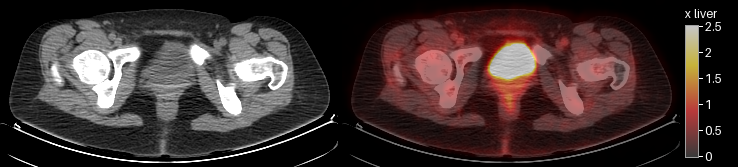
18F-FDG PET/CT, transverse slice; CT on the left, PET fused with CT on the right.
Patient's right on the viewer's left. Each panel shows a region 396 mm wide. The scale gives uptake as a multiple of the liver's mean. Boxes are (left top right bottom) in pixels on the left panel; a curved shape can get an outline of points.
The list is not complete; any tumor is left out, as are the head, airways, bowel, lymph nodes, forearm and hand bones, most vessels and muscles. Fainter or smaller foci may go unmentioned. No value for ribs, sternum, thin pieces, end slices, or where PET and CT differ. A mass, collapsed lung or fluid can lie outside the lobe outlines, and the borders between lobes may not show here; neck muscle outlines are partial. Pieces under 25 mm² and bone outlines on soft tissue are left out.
Pelvis.
Urinary bladder, (145 42 194 79), peak above 2.5 times the liver's mean, the top of the scale. Left femoral artery at (220 38 225 44). Right external iliac or femoral artery at (109 33 115 39). The left femoral vein is at (214 41 220 47). Right external iliac or femoral vein at (114 38 122 45). The left gluteus maximus is at outline 282,89 289,91 287,102 249,125 229,131 197,131 193,126 202,117 235,118 259,97, mean uptake 0.3 times the liver's. Right gluteus maximus, outline 47,84 78,95 93,111 101,115 133,116 140,122 131,126 115,126 72,114 43,99 42,90, mean uptake 0.3 times the liver's. Right gluteus medius (41 41 54 77): mean uptake 0.5 times the liver's. Left iliopsoas, (229 37 254 56), mean uptake 0.4 times the liver's. Right iliopsoas (85 26 109 47): mean uptake 0.4 times the liver's. Left ischium, (217 81 240 114), mean uptake 0.5 times the liver's. The left superior pubic ramus is at (189 45 208 64). The right acetabulum, superior pubic ramus and ischium are at outline 126,48 135,48 139,54 134,60 122,65 112,103 108,107 100,107 98,95 92,88 111,80 115,74 113,61 108,53, mean uptake 0.6 times the liver's. Left femur (234 57 287 88): mean uptake 0.4 times the liver's. Right femur, (72 50 109 84), mean uptake 0.5 times the liver's.